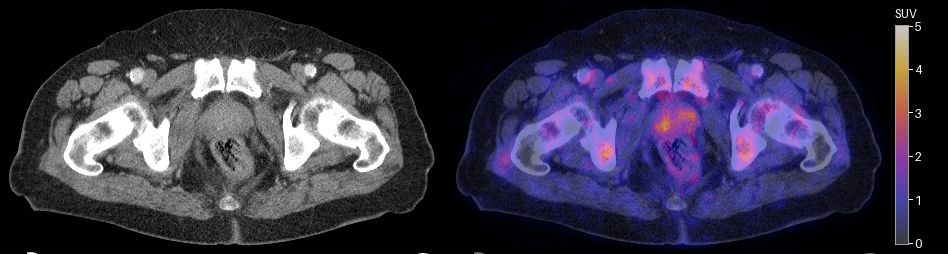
PET/CT with FDG, axial slice; CT on the left, PET fused with CT on the right.
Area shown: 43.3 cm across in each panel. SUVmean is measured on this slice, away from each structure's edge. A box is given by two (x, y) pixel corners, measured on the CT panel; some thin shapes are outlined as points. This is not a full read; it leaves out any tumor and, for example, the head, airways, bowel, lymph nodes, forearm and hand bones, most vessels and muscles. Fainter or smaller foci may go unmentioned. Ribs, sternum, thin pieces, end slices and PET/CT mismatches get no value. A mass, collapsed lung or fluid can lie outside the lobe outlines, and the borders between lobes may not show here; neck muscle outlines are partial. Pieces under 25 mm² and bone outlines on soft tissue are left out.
Pelvic level.
Structures:
- Left femoral artery: (305, 65)-(316, 76)
- Right femoral artery: (131, 68)-(142, 81)
- Left femoral vein: (292, 63)-(304, 78)
- Right femoral vein: (145, 71)-(154, 81)
- Left gluteus maximus: (249, 173)-(381, 218); SUVmean 0.7
- Right gluteus maximus: (71, 176)-(205, 218); SUVmean 0.7
- Left iliopsoas: (319, 74)-(358, 110); SUVmean 1.0
- Right iliopsoas: (97, 80)-(128, 104); SUVmean 0.9
- Left acetabulum and ischium: (283, 106)-(319, 170); SUVmean 1.9
- Left pubic bone: (226, 60)-(261, 96); SUVmean 1.9
- Right acetabulum and ischium: (135, 119)-(168, 170); SUVmean 1.8
- Right pubic bone: (192, 59)-(224, 98); SUVmean 1.8
- Coccyx or lowest sacrum: (223, 196)-(234, 209)
- Left femur: (301, 97)-(388, 171); SUVmean 1.0
- Right femur: (64, 100)-(149, 175); SUVmean 0.9